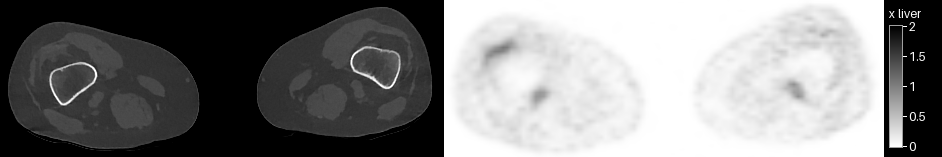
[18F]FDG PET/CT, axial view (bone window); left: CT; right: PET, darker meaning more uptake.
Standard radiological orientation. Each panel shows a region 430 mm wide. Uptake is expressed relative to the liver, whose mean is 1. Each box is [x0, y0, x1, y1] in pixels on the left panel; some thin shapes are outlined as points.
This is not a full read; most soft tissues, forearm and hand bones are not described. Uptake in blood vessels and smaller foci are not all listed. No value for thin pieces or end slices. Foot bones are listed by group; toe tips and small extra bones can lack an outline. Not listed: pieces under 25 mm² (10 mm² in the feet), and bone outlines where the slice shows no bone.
The slice passes through the thighs.
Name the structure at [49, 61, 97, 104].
Right femur, mean uptake 0.1 times the liver's.
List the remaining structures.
Left femur: [350, 45, 401, 89]; mean uptake 0.1 times the liver's